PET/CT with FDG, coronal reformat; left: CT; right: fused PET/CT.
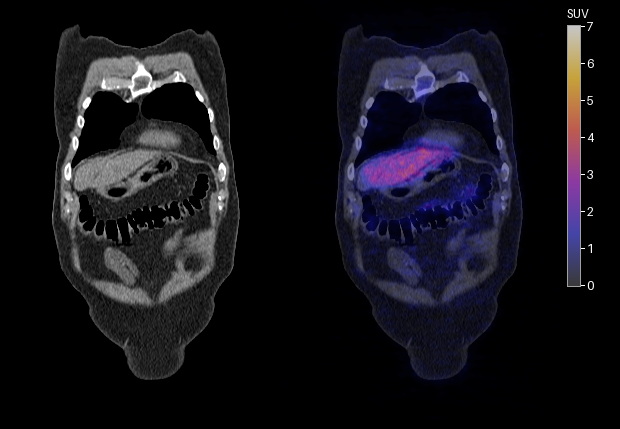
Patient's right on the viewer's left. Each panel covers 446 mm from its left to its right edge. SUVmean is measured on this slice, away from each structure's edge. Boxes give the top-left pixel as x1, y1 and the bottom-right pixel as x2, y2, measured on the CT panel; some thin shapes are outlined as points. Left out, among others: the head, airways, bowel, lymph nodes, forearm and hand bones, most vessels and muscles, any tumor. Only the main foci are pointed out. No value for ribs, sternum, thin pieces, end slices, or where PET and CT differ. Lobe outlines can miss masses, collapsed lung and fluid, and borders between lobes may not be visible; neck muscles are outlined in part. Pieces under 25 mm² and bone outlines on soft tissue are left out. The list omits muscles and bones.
The plane lies in the front part of the trunk.
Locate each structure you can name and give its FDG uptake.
Liver x1=73 y1=150 x2=160 y2=190: SUVmean 2.5. The right lower lobe is at x1=72 y1=161 x2=77 y2=166. The right middle lobe is at x1=73 y1=111 x2=133 y2=160, SUVmean 0.2. The left upper lobe is at x1=142 y1=82 x2=214 y2=153, SUVmean 0.2. Right upper lobe x1=87 y1=94 x2=136 y2=115: SUVmean 0.3. Stomach, x1=96 y1=154 x2=177 y2=199, SUVmean 0.8. Right ventricle, x1=141 y1=129 x2=178 y2=147, SUVmean 0.8.